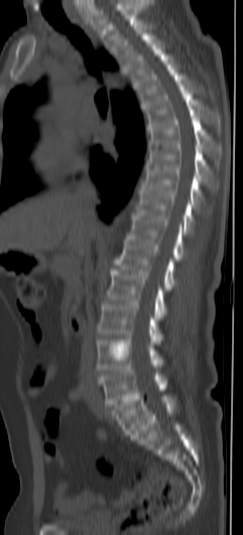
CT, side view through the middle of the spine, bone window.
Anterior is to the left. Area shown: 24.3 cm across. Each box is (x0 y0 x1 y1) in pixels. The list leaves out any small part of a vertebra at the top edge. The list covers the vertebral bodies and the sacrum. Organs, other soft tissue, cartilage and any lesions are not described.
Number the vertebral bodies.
[{"structure": "C7", "location": "(80 0 95 19) (cut by the top edge)"}, {"structure": "T1", "location": "(94 13 108 31)"}, {"structure": "T2", "location": "(103 29 119 46)"}, {"structure": "T3", "location": "(116 45 134 65)"}, {"structure": "T4", "location": "(128 60 153 84)"}, {"structure": "T5", "location": "(137 80 163 104)"}, {"structure": "T6", "location": "(147 100 175 124)"}, {"structure": "T7", "location": "(150 125 180 149)"}, {"structure": "T8", "location": "(149 150 180 169)"}, {"structure": "T9", "location": "(144 170 179 194)"}, {"structure": "T10", "location": "(136 193 173 219)"}, {"structure": "T11", "location": "(130 220 163 245)"}, {"structure": "T12", "location": "(120 245 154 274)"}, {"structure": "L1", "location": "(109 273 143 304)"}, {"structure": "L2", "location": "(99 305 135 334)"}, {"structure": "L3", "location": "(96 340 130 374)"}, {"structure": "L4", "location": "(100 370 138 404)"}, {"structure": "L5", "location": "(114 405 155 429)"}, {"structure": "sacrum and coccyx", "location": "(124 420 201 524)"}]